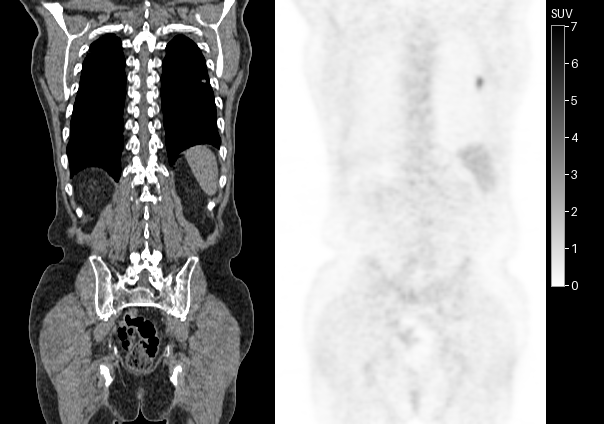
18F-FDG PET/CT, coronal view; left: CT; right: PET, darker meaning more uptake.
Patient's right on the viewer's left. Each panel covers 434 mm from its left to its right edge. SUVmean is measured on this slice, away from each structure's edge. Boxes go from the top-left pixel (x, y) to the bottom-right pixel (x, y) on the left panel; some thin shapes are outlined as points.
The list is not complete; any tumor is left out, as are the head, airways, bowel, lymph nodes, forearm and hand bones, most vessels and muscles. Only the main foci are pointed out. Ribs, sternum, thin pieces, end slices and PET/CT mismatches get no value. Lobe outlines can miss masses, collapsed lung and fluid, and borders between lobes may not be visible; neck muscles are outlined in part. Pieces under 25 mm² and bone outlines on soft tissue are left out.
The plane lies in the back part of the trunk.
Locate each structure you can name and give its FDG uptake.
[{"structure": "lower lobe of the left lung", "location": "(161, 38) to (221, 164)", "uptake": "mean SUV 0.3"}, {"structure": "lower lobe of the right lung", "location": "(67, 49) to (125, 179)", "uptake": "mean SUV 0.4"}, {"structure": "upper lobe of the left lung", "location": "(173, 36) to (184, 38)"}, {"structure": "upper lobe of the right lung", "location": "(88, 34) to (121, 53)", "uptake": "mean SUV 0.4"}, {"structure": "spleen", "location": "(185, 144) to (218, 194)", "uptake": "mean SUV 1.4"}, {"structure": "left paraspinal muscles", "location": "(151, 188) to (183, 256) and (149, 8) to (167, 29)", "uptake": "mean SUV 0.6"}, {"structure": "right paraspinal muscles", "location": "(109, 189) to (141, 267) and (122, 9) to (142, 31)", "uptake": "mean SUV 0.6"}, {"structure": "left gluteus maximus", "location": "(177, 296) to (237, 419)", "uptake": "mean SUV 0.5"}, {"structure": "right gluteus maximus", "location": "(40, 295) to (101, 423)", "uptake": "mean SUV 0.5"}, {"structure": "left gluteus medius", "location": "(190, 266) to (207, 310)", "uptake": "mean SUV 0.5"}, {"structure": "right gluteus medius", "location": "(75, 261) to (94, 316)", "uptake": "mean SUV 0.6"}, {"structure": "left iliac bone", "location": "(172, 255) to (198, 320)", "uptake": "mean SUV 0.9"}, {"structure": "left ischium", "location": "(170, 364) to (181, 385)"}, {"structure": "left pelvic bone", "location": "(166, 349) to (169, 355)"}, {"structure": "right iliac bone", "location": "(88, 255) to (111, 320)", "uptake": "mean SUV 0.9"}, {"structure": "right ischium", "location": "(99, 364) to (111, 385)"}, {"structure": "sacrum", "location": "(110, 272) to (174, 312)", "uptake": "mean SUV 1.1"}, {"structure": "left scapula", "location": "outline (225, 0) (233, 1) (216, 28) (222, 58) (221, 74) (217, 76) (215, 70) (219, 55) (217, 36) (214, 28) (210, 25) (208, 27) (207, 25) (202, 25) (198, 22) (198, 17) (206, 24) (218, 23)", "uptake": "mean SUV 0.5"}, {"structure": "right scapula", "location": "outline (48, 2) (57, 2) (59, 4) (62, 20) (70, 36) (81, 34) (85, 26) (87, 26) (84, 33) (70, 41) (67, 49) (67, 63) (64, 75) (64, 82) (66, 87) (69, 88) (67, 97) (65, 97) (63, 89) (63, 71) (68, 38) (63, 28) (60, 27) (53, 15) (45, 7)", "uptake": "mean SUV 0.7"}, {"structure": "vertebrae (parts of 17 levels)", "location": "(144, 0) to (148, 5) and (144, 11) to (147, 18) and (142, 23) to (148, 31) and (125, 26) to (132, 35) and (133, 26) to (164, 42) and (133, 41) to (140, 52) and (148, 41) to (153, 52) and (134, 60) to (138, 72) and (148, 60) to (152, 74) and (132, 77) to (139, 89) and (145, 77) to (153, 89) and (132, 92) to (139, 104) and (145, 92) to (153, 104) and (134, 107) to (138, 117) and (148, 109) to (152, 117) and (132, 124) to (138, 132) and (148, 124) to (153, 132) and (149, 135) to (156, 153) and (131, 137) to (138, 153) and (131, 156) to (144, 183) and (146, 156) to (158, 181) and (131, 176) to (135, 187) and (154, 176) to (158, 188) and (136, 186) to (155, 202) and (130, 197) to (132, 200) and (157, 197) to (160, 200) and (143, 206) to (148, 219) and (144, 223) to (148, 237) and outline (145, 242) (150, 255) (153, 254) (154, 250) (158, 251) (156, 253) (155, 265) (145, 256) (140, 258) (137, 262) (134, 262) (135, 253) (139, 255) (142, 252) (145, 247) and (156, 251) to (161, 264) and (129, 253) to (133, 262) and (130, 261) to (156, 275)", "uptake": "mean SUV 1.0"}, {"structure": "right ribs", "location": "outline (119, 24) (121, 24) (122, 27) (118, 31) (115, 29) (114, 31) (104, 31) (103, 33) (98, 33) (97, 35) (93, 35) (91, 38) (88, 38) (93, 30) (97, 30) (102, 26) (118, 26) and (122, 39) to (130, 46) and (79, 45) to (87, 55) and (126, 56) to (133, 65) and (74, 64) to (80, 74) and (128, 71) to (133, 82) and (70, 84) to (77, 95) and (128, 86) to (133, 97) and (128, 103) to (132, 113) and (65, 105) to (71, 117) and (126, 120) to (131, 128) and (63, 128) to (67, 140) and (126, 141) to (130, 149) and (60, 154) to (66, 168) and (123, 167) to (129, 175) and (65, 184) to (70, 194) and (76, 208) to (80, 217)"}, {"structure": "left ribs", "location": "(165, 24) to (202, 35) and (157, 43) to (164, 48) and (198, 43) to (208, 52) and (153, 58) to (160, 67) and (208, 60) to (213, 70) and (153, 71) to (158, 82) and (210, 79) to (218, 89) and (153, 86) to (157, 98) and (215, 98) to (221, 110) and (153, 103) to (158, 113) and (218, 118) to (223, 132) and (154, 118) to (160, 128) and (157, 139) to (161, 147) and (220, 146) to (225, 158) and (161, 165) to (167, 175) and (220, 176) to (225, 187) and (208, 203) to (214, 209)"}]